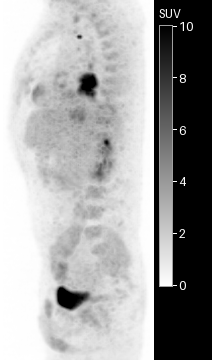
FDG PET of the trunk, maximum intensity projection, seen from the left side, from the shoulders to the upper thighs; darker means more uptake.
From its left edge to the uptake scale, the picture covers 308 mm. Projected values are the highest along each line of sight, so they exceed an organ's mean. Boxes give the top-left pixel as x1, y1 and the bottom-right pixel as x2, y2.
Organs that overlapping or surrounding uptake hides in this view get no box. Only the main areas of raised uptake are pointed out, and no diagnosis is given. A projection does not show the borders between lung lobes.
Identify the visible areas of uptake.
Heart, x1=27 y1=64 x2=88 y2=113, SUV up to 4.9 here. Liver, x1=21 y1=94 x2=122 y2=189, around SUV 2.9 as projected. The bladder is at x1=54 y1=284 x2=94 y2=314, peak above the display maximum of SUV 10. Kidney region x1=81 y1=128 x2=120 y2=191: peak above the display maximum of SUV 10.
An area of increased uptake lies at the level of the chest, covering x1=75 y1=71 x2=100 y2=101; peak above the display maximum of SUV 10. Focal uptake at the level of the chest, at x1=76 y1=35 x2=82 y2=38: SUV up to 8.7 here. There is a focus of increased uptake at the level of the chest (SUV up to 5.1 here), at x1=87 y1=62 x2=94 y2=71. A focus of increased uptake lies at the level of the lower neck or upper chest, at x1=73 y1=14 x2=79 y2=23; SUV up to 4.3 here.
Further increased uptake at x1=57 y1=262 x2=66 y2=278 (SUV up to 5.3 here) lies outside the named organs, though on this projection it may overlap them.